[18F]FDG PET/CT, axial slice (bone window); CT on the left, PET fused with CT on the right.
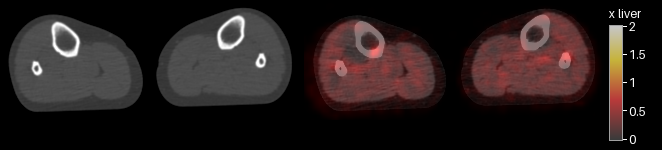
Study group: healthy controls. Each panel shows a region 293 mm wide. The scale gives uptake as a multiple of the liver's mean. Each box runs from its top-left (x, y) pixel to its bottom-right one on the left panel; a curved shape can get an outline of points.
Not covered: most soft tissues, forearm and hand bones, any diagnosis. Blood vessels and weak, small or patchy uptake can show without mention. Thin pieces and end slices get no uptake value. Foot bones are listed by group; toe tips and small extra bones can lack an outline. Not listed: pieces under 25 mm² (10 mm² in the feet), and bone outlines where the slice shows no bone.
Lower legs.
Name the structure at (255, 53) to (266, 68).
Left fibula.
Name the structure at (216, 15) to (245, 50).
Left tibia, mean uptake 0.1 times the liver's.
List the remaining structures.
Right tibia: (50, 21) to (79, 58); mean uptake 0.2 times the liver's
Right fibula: (31, 60) to (42, 75)